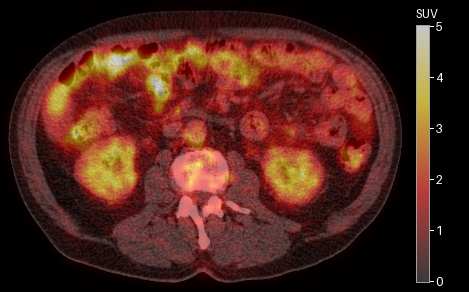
FDG PET/CT, transverse slice; fused image.
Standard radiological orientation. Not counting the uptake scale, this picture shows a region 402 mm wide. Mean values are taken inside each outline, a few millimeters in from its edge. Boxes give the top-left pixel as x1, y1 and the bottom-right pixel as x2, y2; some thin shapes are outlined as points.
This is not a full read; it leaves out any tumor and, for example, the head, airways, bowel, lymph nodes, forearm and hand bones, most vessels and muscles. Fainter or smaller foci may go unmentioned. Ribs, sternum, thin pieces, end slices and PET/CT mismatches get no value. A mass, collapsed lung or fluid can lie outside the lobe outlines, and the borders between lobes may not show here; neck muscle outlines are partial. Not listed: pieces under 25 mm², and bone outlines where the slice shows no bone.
Abdomen.
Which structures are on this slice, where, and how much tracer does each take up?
Left kidney x1=261 y1=147 x2=323 y2=203: SUVmean 2.8. The right kidney is at x1=74 y1=136 x2=137 y2=198, SUVmean 3.0. The liver is at x1=42 y1=82 x2=73 y2=140, SUVmean 2.5. The aorta is at x1=185 y1=119 x2=206 y2=141, SUVmean 2.2. The inferior vena cava is at x1=164 y1=122 x2=181 y2=136. Left deep back muscles, x1=210 y1=214 x2=284 y2=263, SUVmean 0.6. Right deep back muscles x1=121 y1=218 x2=194 y2=263: SUVmean 0.6. Left psoas, x1=227 y1=153 x2=257 y2=201, SUVmean 1.0. Right psoas x1=144 y1=156 x2=169 y2=201: SUVmean 0.8. The vertebrae (parts of two levels) are at x1=171 y1=151 x2=227 y2=192 and x1=176 y1=196 x2=190 y2=217 and x1=208 y1=196 x2=223 y2=215 and x1=225 y1=201 x2=249 y2=212 and outline 188,204 194,205 209,241 204,247 199,244 199,227 195,219 189,213 184,215 184,210 and x1=204 y1=204 x2=215 y2=215, SUVmean 2.2.
There is increased uptake outside the named organs at x1=99 y1=54 x2=136 y2=73 and x1=149 y1=76 x2=165 y2=95 (highest among them: peak above SUV 5, the top of the scale).